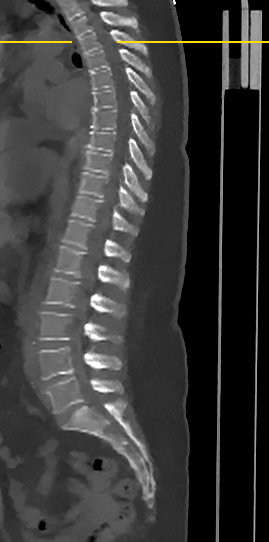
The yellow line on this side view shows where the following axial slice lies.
Level: T3.
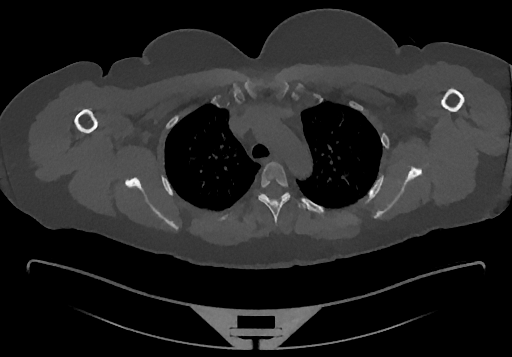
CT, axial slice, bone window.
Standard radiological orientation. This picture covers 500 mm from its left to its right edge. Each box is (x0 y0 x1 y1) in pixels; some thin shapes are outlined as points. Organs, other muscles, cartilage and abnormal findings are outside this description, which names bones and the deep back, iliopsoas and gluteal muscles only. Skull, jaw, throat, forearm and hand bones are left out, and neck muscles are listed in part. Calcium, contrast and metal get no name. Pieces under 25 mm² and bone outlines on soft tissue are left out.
Anatomy:
T3: (261 163 287 187) and (259 197 280 222) and (282 198 289 202)
Part of T4: (296 203 304 210) and (282 192 289 197)
Left rib 1: (314 93 320 100)
Left rib 2: (349 101 362 109)
Left rib 3: (381 132 388 146)
Left rib 4: (302 198 326 212) and (368 173 384 200)
Right rib 1: (212 95 219 105)
Right rib 2: (166 115 179 126)
Right rib 3: (161 175 171 194)
Right rib 4: (215 210 237 222)
Sternum: (243 79 289 98)
Right clavicle: (235 88 241 99)
Left humerus: (442 88 466 111)
Right humerus: (73 109 97 133)
Left scapula: outline 411,168 421,169 421,176 406,186 392,208 380,217 376,217 378,211 386,209 398,196
Right scapula: outline 133,177 139,180 148,201 167,220 177,226 175,230 152,210 140,191 132,188 130,190 126,187 126,180
Left paraspinal muscles: (280 204 308 228)
Right paraspinal muscles: (243 204 271 229)